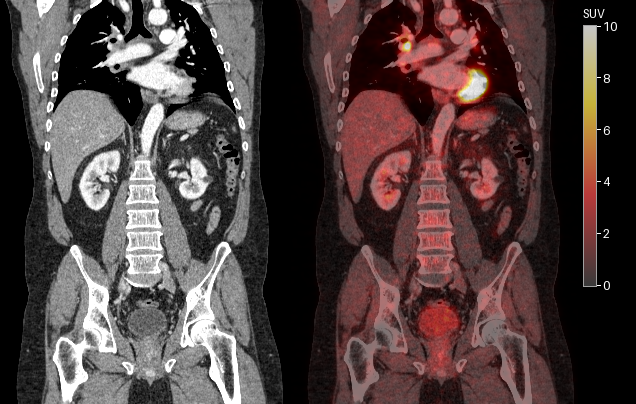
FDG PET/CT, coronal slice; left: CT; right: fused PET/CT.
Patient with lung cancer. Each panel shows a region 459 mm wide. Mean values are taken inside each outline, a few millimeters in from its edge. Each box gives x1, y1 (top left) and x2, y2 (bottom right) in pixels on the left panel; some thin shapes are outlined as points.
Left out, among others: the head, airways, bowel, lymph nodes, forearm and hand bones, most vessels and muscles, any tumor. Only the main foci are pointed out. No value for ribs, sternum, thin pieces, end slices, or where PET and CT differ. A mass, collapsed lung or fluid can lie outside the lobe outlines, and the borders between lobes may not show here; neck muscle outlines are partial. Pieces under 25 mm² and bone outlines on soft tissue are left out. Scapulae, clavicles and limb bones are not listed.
The plane lies in the middle of the trunk.
Structures:
- Left adrenal gland: x1=162 y1=138 x2=168 y2=147
- Right adrenal gland: x1=117 y1=129 x2=125 y2=143
- Left kidney: x1=179 y1=159 x2=209 y2=198; SUVmean 2.5
- Right kidney: x1=79 y1=151 x2=119 y2=209; SUVmean 2.6
- Liver: x1=50 y1=90 x2=124 y2=203; SUVmean 2.1
- Left lower lobe: x1=197 y1=81 x2=233 y2=110 and x1=167 y1=104 x2=183 y2=115; SUVmean 0.6
- Right lower lobe: x1=54 y1=70 x2=141 y2=124; SUVmean 0.8
- Right middle lobe: x1=59 y1=58 x2=110 y2=73; SUVmean 0.7
- Left upper lobe: x1=165 y1=0 x2=225 y2=82; SUVmean 0.9
- Right upper lobe: x1=60 y1=1 x2=124 y2=61; SUVmean 0.7
- Pancreas: x1=189 y1=131 x2=195 y2=133
- Stomach: x1=165 y1=111 x2=204 y2=130; SUVmean 2.5
- Myocardium: x1=170 y1=72 x2=193 y2=98; above SUV 10, the top of the scale
- Left atrium: x1=132 y1=59 x2=175 y2=88; SUVmean 2.2
- Aorta: x1=140 y1=103 x2=163 y2=154 and x1=148 y1=8 x2=166 y2=23; SUVmean 1.8
- Left iliac or femoral vein: x1=158 y1=261 x2=175 y2=293; SUVmean 1.5
- Right iliac or femoral vein: x1=119 y1=278 x2=124 y2=292
- Portal and splenic vein: x1=179 y1=134 x2=187 y2=141
- Pulmonary artery: x1=112 y1=43 x2=150 y2=62 and x1=159 y1=29 x2=173 y2=43; SUVmean 1.9
- Left gluteus medius: x1=221 y1=255 x2=244 y2=327; SUVmean 1.0
- Right gluteus medius: x1=49 y1=253 x2=77 y2=340; SUVmean 1.2
- Left gluteus minimus: x1=210 y1=275 x2=229 y2=327; SUVmean 1.5
- Right gluteus minimus: outline 81,285 84,285 87,291 86,312 80,327 70,334 64,335 74,324 74,319 78,312; SUVmean 1.6
- Left iliopsoas: outline 160,183 169,196 185,236 188,256 183,270 185,271 189,265 195,262 204,261 210,255 214,256 210,269 189,290 184,289 182,286 165,249 164,225 160,217 161,202 158,198 158,184; SUVmean 0.8
- Right iliopsoas: x1=84 y1=184 x2=125 y2=284; SUVmean 1.0
- Left hip bone: outline 222,241 228,244 230,252 218,268 209,293 209,307 214,316 213,322 200,323 194,325 191,329 192,326 189,325 187,335 189,336 190,333 195,344 182,346 180,341 184,317 186,316 186,296 211,269 215,261 217,246 and x1=164 y1=358 x2=174 y2=372; SUVmean 1.3
- Right hip bone: outline 73,245 77,247 83,267 89,277 106,289 106,294 108,295 106,316 108,317 115,345 114,352 100,351 99,336 94,331 86,329 83,325 89,305 89,288 70,252 70,248 and x1=123 y1=361 x2=133 y2=374; SUVmean 1.2
- Sacrum: x1=129 y1=281 x2=146 y2=286
- Vertebrae (parts of five levels): x1=130 y1=161 x2=152 y2=178 and x1=126 y1=185 x2=157 y2=203 and x1=125 y1=210 x2=160 y2=227 and x1=126 y1=231 x2=161 y2=250 and x1=126 y1=255 x2=161 y2=272; SUVmean 2.3
- Right ribs: x1=90 y1=0 x2=101 y2=7 and x1=73 y1=14 x2=79 y2=22 and x1=60 y1=36 x2=66 y2=44 and x1=55 y1=53 x2=59 y2=62 and x1=52 y1=71 x2=56 y2=80 and x1=51 y1=88 x2=56 y2=95 and x1=48 y1=102 x2=52 y2=110 and x1=46 y1=119 x2=50 y2=130 and x1=45 y1=142 x2=48 y2=150 and x1=48 y1=171 x2=50 y2=178
- Left ribs: x1=193 y1=6 x2=202 y2=13 and x1=210 y1=28 x2=216 y2=37 and x1=217 y1=45 x2=222 y2=52 and x1=224 y1=62 x2=229 y2=71 and x1=227 y1=81 x2=232 y2=90 and x1=233 y1=98 x2=239 y2=108 and x1=238 y1=116 x2=244 y2=128 and x1=243 y1=142 x2=246 y2=150 and x1=241 y1=172 x2=244 y2=177
Increased uptake in or close to the right kidney lies at x1=91 y1=169 x2=94 y2=173 and x1=93 y1=193 x2=100 y2=198; highest among them: peak SUV 4.8 in this picture.
Focal uptake in the chest, right of the midline, next to the right upper lobe and the pulmonary artery, at x1=105 y1=28 x2=121 y2=55: peak above SUV 10, the top of the scale. A focus of increased uptake lies in the chest, right of the midline, next to the right lower lobe and the right middle lobe, at x1=107 y1=61 x2=116 y2=72; peak SUV 4.2 in this picture. There is a focus of increased uptake in the chest, left of the midline, next to the left upper lobe (peak SUV 4.1 in this picture), at x1=179 y1=34 x2=187 y2=50. Focal uptake in the chest, right of the midline, next to the pulmonary artery, at x1=122 y1=63 x2=127 y2=67: peak SUV 3.4 in this picture. There is a focus of increased uptake in the chest, near the midline (peak SUV 2.8 in this picture), at x1=130 y1=38 x2=136 y2=39.